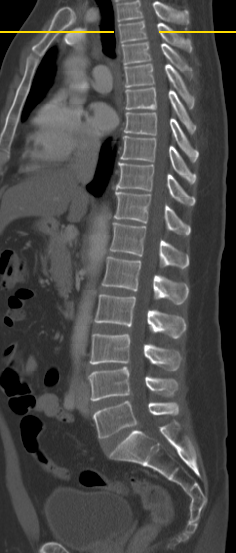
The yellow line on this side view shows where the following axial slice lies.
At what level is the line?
The slice is at T4.
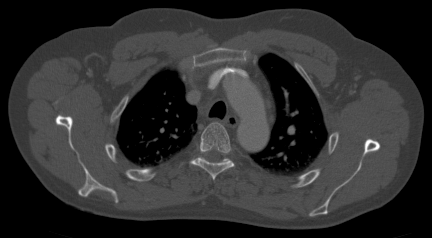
Axial CT, bone window.
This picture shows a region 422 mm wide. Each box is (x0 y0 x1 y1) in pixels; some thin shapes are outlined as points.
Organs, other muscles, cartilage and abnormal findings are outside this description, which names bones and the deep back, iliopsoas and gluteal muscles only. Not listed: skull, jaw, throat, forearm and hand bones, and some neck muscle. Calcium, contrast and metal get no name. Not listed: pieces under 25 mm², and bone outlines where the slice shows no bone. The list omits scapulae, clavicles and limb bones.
[{"structure": "T4 vertebra", "location": "(200 122 231 152) and (192 157 233 180)"}, {"structure": "left 2nd rib", "location": "(294 62 317 93)"}, {"structure": "left 3rd rib", "location": "(329 131 337 152)"}, {"structure": "left 4th rib", "location": "(295 168 320 186)"}, {"structure": "right 2nd rib", "location": "(111 94 128 121)"}, {"structure": "right 3rd rib", "location": "(104 144 114 161)"}, {"structure": "right 4th rib", "location": "(126 170 153 181)"}, {"structure": "sternum", "location": "(192 47 246 81)"}, {"structure": "left deep back muscles", "location": "(218 171 256 198)"}, {"structure": "right deep back muscles", "location": "(171 168 208 195)"}]